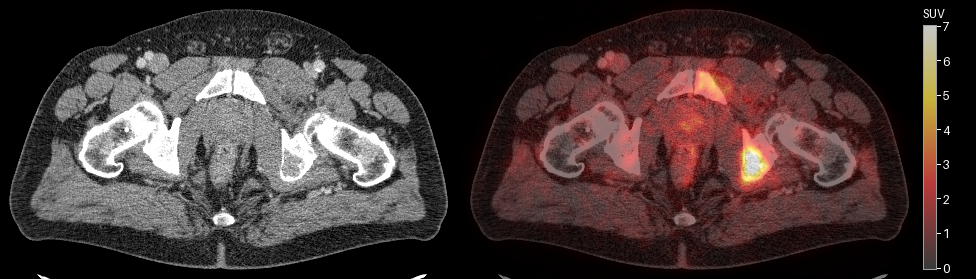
18F-FDG PET/CT, axial view; left: CT; right: fused PET/CT.
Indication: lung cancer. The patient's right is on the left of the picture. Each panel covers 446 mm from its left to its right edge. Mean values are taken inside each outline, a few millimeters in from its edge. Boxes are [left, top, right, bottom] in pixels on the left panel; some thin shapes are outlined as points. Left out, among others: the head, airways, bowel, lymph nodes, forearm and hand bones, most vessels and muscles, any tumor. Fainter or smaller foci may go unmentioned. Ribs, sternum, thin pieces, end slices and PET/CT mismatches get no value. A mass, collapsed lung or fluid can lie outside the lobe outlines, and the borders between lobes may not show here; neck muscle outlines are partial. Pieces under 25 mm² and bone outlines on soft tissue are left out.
Pelvis.
The left femoral artery is at [314, 61, 324, 70]. The right femoral artery is at [137, 59, 144, 66]. The right femoral vein is at [151, 56, 166, 69]. Left gluteus maximus, [248, 179, 418, 244], mean SUV 0.7. The right gluteus maximus is at [42, 168, 198, 238], mean SUV 0.7. Left iliopsoas muscle, [322, 81, 358, 120], mean SUV 0.8. Right iliopsoas muscle [111, 73, 141, 104]: mean SUV 0.8. The left acetabulum and ischium are at [280, 129, 317, 181], mean SUV 1.9 away from the focus. Left pubis [234, 69, 265, 103]: mean SUV 3.4. Right acetabulum and ischium [143, 116, 179, 174]: mean SUV 1.4. Right pubis, [197, 69, 231, 99], mean SUV 1.7. Coccyx or lowest sacrum at [212, 213, 234, 224]. The left femur is at [302, 112, 394, 185], mean SUV 0.7. Right femur, [79, 100, 163, 177], mean SUV 0.7.
Focal uptake in the left ischium, at [280, 146, 305, 182]: peak above the display maximum of SUV 7.